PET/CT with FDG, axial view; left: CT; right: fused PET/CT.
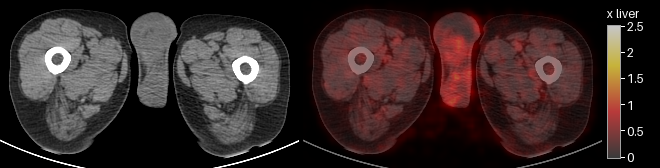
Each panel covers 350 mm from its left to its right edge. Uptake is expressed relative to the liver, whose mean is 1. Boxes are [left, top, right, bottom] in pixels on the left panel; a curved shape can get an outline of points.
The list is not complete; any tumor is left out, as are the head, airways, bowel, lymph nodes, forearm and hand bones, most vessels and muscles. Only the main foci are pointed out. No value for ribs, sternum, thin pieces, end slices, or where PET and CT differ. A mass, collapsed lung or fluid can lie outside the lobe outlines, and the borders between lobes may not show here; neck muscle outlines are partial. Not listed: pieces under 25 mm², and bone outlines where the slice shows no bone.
Level of the upper thighs, below the pelvic bones.
Left gluteus maximus, [217, 107, 250, 137], mean uptake 0.2 times the liver's. Right gluteus maximus [50, 104, 80, 132]: mean uptake 0.3 times the liver's. The left femur is at [232, 56, 258, 83], mean uptake 0.3 times the liver's. The right femur is at [45, 46, 70, 74], mean uptake 0.3 times the liver's.